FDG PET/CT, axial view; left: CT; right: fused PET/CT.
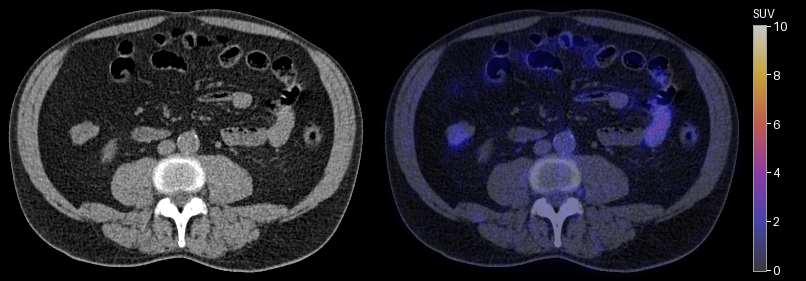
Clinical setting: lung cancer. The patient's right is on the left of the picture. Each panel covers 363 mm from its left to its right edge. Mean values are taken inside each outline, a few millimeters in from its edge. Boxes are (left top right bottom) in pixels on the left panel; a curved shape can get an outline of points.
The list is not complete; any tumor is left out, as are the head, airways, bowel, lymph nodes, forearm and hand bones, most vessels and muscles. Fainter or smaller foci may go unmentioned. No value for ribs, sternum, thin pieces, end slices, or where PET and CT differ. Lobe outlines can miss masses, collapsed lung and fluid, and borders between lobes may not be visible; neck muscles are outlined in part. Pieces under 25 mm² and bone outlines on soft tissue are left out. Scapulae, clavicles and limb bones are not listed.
Abdomen.
Anatomy and uptake:
Right kidney: (101 144 113 160)
Aorta: (176 132 196 151); SUVmean 1.4
Inferior vena cava: (160 140 175 151)
Left deep back muscles: (189 211 254 255); SUVmean 0.5
Right deep back muscles: (106 215 175 251); SUVmean 0.6
Left psoas: (206 157 250 201); SUVmean 0.7
Right psoas: (110 161 150 205); SUVmean 0.6
Vertebrae (parts of two levels): (155 198 168 215) and (192 198 206 214) and outline 167,204 171,204 178,213 182,213 187,204 194,204 198,209 197,214 190,215 186,221 183,229 185,243 182,246 178,243 179,232 175,219 161,214; SUVmean 1.0